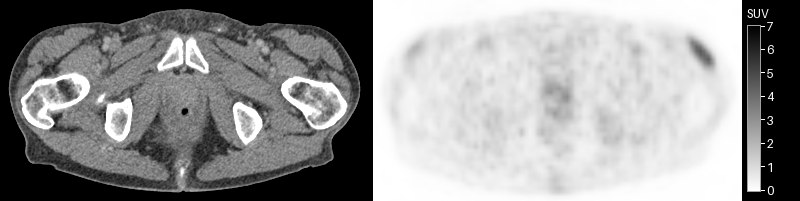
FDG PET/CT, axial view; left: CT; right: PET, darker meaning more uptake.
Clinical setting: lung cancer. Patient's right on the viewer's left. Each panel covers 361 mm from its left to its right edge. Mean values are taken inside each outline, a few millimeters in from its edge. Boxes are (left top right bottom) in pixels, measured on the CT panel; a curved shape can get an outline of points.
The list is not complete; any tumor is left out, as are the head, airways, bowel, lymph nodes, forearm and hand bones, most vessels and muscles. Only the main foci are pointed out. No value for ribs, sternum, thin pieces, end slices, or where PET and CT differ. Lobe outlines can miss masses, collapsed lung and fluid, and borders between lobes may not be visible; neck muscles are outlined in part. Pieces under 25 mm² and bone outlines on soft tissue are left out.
Pelvis.
Left gluteus maximus, (201 135 322 179), mean SUV 0.7. The right gluteus maximus is at (43 132 163 179), mean SUV 0.7. The left iliopsoas muscle is at (272 51 302 71), mean SUV 0.7. Right iliopsoas muscle, (66 45 100 67), mean SUV 0.7. Left ischium, (234 103 262 144), mean SUV 1.1. Left body of the pubic bone, (186 37 208 73), mean SUV 1.2. Right ischium, (104 98 131 140), mean SUV 1.3. Right body of the pubic bone, (158 37 182 71), mean SUV 1.4. The left femur is at (281 76 346 129), mean SUV 0.6. Right femur, (21 72 90 128), mean SUV 0.5.
There is also increased uptake at (323 46 336 61) (SUV up to 4.5 here), outside the named organs.